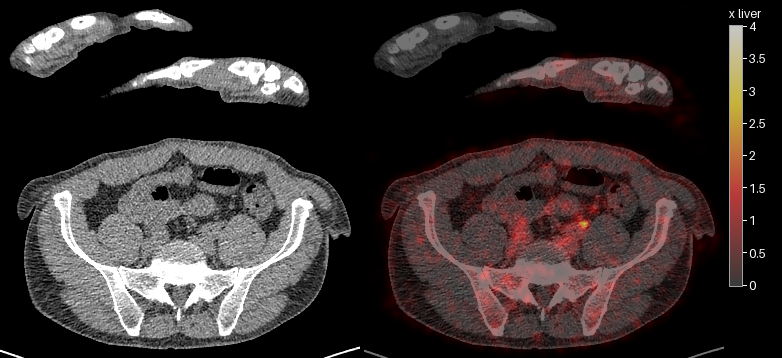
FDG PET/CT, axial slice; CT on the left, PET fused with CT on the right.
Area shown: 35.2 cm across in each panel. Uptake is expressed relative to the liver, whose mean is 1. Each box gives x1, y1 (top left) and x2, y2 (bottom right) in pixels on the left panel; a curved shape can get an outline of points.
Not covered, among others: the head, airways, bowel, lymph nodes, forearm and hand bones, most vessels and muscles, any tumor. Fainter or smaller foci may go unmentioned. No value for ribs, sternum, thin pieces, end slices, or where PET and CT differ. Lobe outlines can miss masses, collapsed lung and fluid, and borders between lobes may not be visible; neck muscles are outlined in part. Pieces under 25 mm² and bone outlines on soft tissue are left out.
Pelvis.
The left iliac artery is at x1=199 y1=224 x2=220 y2=236. Right iliac artery: x1=149 y1=225 x2=163 y2=236. The left iliac vein is at x1=190 y1=234 x2=215 y2=253, about 0.9 x liver. The right iliac vein is at x1=142 y1=237 x2=158 y2=253. The left paraspinal muscles are at x1=184 y1=307 x2=214 y2=335, about 0.2 x liver. The right paraspinal muscles are at x1=144 y1=305 x2=172 y2=335, about 0.2 x liver. Left gluteus maximus, x1=242 y1=296 x2=285 y2=327, about 0.2 x liver. Right gluteus maximus x1=61 y1=290 x2=115 y2=330: about 0.2 x liver. Left gluteus medius outline 312,224 317,225 320,241 314,258 302,275 269,297 250,303 250,291 256,279 291,257 306,240: about 0.2 x liver. Right gluteus medius outline 42,227 48,228 65,250 100,277 111,296 109,303 95,300 88,293 59,280 50,270 39,247: about 0.2 x liver. Right gluteus minimus at x1=52 y1=210 x2=60 y2=235. Left iliopsoas muscle x1=216 y1=213 x2=289 y2=264: about 0.2 x liver. Right iliopsoas muscle x1=72 y1=208 x2=140 y2=263: about 0.2 x liver. The left iliac bone is at outline 296,199 311,204 302,241 289,255 255,274 234,327 231,332 221,335 219,308 232,290 239,268 262,264 284,246 292,223 292,204, about 0.6 x liver. Right iliac bone, outline 65,190 71,194 69,223 74,240 99,264 117,267 123,286 143,314 137,335 130,335 122,326 104,276 65,243 59,226 59,211 53,200 55,194, about 0.6 x liver. The sacrum is at x1=119 y1=259 x2=237 y2=306, about 0.5 x liver.
There is also increased uptake at x1=216 y1=221 x2=222 y2=227 (up to 3.0 x liver).